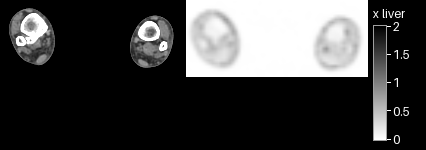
[18F]FDG PET/CT, axial view; CT on the left, PET in inverted gray scale on the right.
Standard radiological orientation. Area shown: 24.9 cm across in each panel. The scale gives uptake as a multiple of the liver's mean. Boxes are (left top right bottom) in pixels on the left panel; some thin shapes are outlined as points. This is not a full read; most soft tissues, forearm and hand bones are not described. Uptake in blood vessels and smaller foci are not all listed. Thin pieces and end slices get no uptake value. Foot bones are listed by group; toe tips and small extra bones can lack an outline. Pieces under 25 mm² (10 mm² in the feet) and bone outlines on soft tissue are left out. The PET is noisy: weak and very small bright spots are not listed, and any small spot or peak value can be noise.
Lower legs.
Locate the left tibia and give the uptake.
At (138 21 159 41); mean uptake 0.1 times the liver's.
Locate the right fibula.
At (16 36 26 45).
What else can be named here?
Right tibia: (20 13 47 43); mean uptake 0.2 times the liver's
Left fibula: (159 42 166 50)